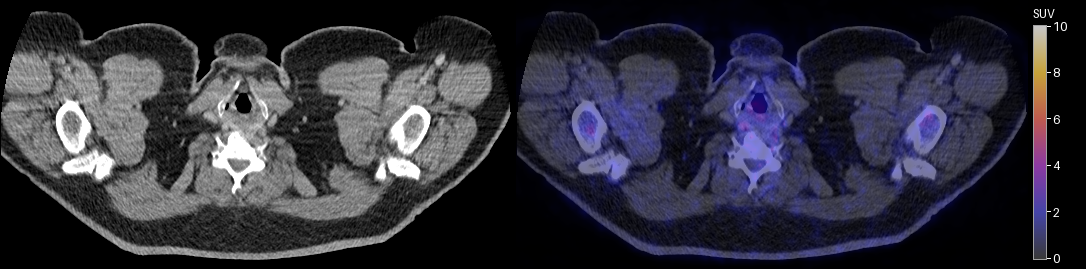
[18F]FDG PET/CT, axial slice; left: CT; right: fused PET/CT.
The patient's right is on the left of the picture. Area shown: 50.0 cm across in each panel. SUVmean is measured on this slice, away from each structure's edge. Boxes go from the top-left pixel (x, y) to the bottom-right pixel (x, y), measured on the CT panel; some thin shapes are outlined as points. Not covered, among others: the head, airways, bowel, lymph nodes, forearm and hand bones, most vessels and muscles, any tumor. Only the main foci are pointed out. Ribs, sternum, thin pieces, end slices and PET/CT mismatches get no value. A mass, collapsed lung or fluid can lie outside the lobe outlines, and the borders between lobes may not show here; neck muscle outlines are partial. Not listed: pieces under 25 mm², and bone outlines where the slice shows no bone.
The slice passes through the middle of the neck.
Structures:
- Left deep back muscles (part): (244, 172) to (279, 200); SUVmean about 1.0
- Right deep back muscles (part): (198, 170) to (228, 194); SUVmean about 0.8
- Left clavicle: (375, 160) to (384, 178)
- Right clavicle: (95, 155) to (114, 178); SUVmean about 1.5
- Left humerus: (389, 105) to (429, 156); SUVmean about 1.9
- Right humerus: (56, 100) to (91, 155); SUVmean about 1.8
- Left scapula: (384, 151) to (419, 178); SUVmean about 0.9
- Right scapula: (63, 148) to (98, 173); SUVmean about 1.0
- Cervical vertebra: outline (235, 132) (253, 149) (258, 159) (262, 153) (265, 160) (262, 168) (246, 172) (232, 192) (234, 176) (212, 163) (212, 152) (220, 153) (224, 149) (218, 145) (217, 138) (227, 146) (229, 136) and (257, 144) to (265, 151); SUVmean about 1.7